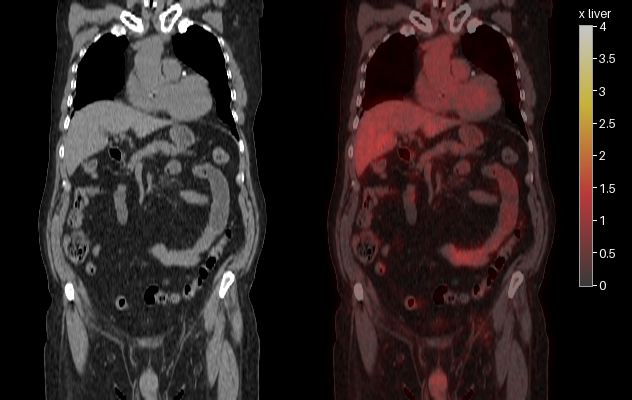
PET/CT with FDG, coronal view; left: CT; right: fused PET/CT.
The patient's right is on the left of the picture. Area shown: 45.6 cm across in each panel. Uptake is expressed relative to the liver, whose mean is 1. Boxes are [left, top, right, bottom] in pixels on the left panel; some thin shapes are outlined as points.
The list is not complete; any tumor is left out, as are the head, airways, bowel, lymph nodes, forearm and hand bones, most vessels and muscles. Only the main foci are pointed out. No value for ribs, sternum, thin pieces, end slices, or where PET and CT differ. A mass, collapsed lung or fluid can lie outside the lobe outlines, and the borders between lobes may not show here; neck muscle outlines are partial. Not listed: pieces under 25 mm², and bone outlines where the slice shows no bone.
The plane lies in the middle of the trunk.
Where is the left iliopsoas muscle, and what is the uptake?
At [203, 287, 215, 330]; about 0.2 x liver.
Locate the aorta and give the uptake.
At [135, 37, 163, 86]; about 0.8 x liver.
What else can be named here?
Pancreas: outline 152,141 167,141 173,147 184,147 184,152 178,152 177,155 165,155 160,149 159,152 151,152 150,155 143,155 140,161 136,162 133,171 129,171 127,162 130,156 133,153 137,153 138,150 142,150 143,147 147,147; about 0.6 x liver
Left iliac bone: [220, 272, 233, 296]; about 0.3 x liver
Upper lobe of the left lung: outline 192,25 195,25 196,28 203,28 212,37 215,37 222,53 225,74 227,75 227,86 230,91 228,108 231,112 235,130 228,121 223,121 218,115 218,100 215,99 211,81 200,71 196,71 192,65 186,65 186,62 176,55 173,37 176,34 184,34; about 0.2 x liver
Lower lobe of the left lung: [232, 128, 237, 136]
Stomach with its contents: [169, 125, 195, 146]; about 0.6 x liver
Left ventricle: [162, 81, 206, 115]; about 0.8 x liver
Heart muscle: outline 186,75 199,75 200,78 204,78 211,94 212,105 207,115 204,115 203,118 196,118 195,121 177,121 176,118 169,118 162,108 162,103 165,103 172,112 176,112 177,116 195,116 196,112 200,112 201,109 205,108 207,97 197,80 189,80 184,86 179,86 178,90 176,90 175,86 172,86 172,81 175,81 176,78 185,78; about 0.5 x liver
Upper lobe of the right lung: [78, 34, 127, 74]; about 0.2 x liver
Right atrium: [126, 75, 158, 108]; about 0.8 x liver
Left ribs: [179, 19, 192, 33] and [204, 25, 209, 30] and [218, 37, 222, 46] and [223, 53, 228, 61] and [227, 72, 231, 77] and [231, 91, 235, 99] and [232, 112, 236, 121] and [240, 141, 243, 152] and [240, 175, 243, 177]
Lower lobe of the right lung: [74, 84, 112, 108]; about 0.3 x liver
Middle lobe of the right lung: [77, 69, 123, 93]; about 0.2 x liver
Pulmonary artery: [162, 59, 180, 77]; about 0.8 x liver
Portal or splenic vein: [119, 131, 124, 140]
Left clavicle: [160, 6, 181, 33]; about 0.3 x liver
Right clavicle: [121, 12, 142, 33]; about 0.4 x liver
Right iliac bone: [65, 284, 73, 299]
Liver: [64, 100, 171, 174]; here 1.0 times the whole liver's mean
Right ribs: [111, 28, 124, 36] and [95, 34, 99, 40] and [80, 50, 85, 55] and [73, 66, 77, 71] and [71, 81, 74, 90] and [67, 97, 71, 105] and [64, 116, 68, 127] and [59, 147, 63, 158]